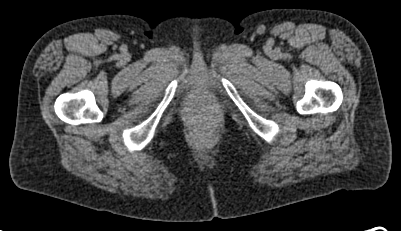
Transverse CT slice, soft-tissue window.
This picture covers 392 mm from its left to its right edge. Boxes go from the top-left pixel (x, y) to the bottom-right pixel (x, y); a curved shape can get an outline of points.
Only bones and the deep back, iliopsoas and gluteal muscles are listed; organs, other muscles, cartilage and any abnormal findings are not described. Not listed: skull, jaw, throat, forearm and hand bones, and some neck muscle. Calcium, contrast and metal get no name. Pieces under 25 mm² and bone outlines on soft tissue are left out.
The slice passes through the pelvis.
Left inferior pubic (ischiopubic) ramus and ischium: outline (223, 78) (231, 83) (250, 110) (277, 124) (279, 131) (273, 139) (266, 140) (253, 131) (224, 89). The right inferior pubic (ischiopubic) ramus and ischium are at outline (175, 80) (176, 89) (163, 109) (151, 139) (142, 148) (130, 151) (124, 143) (124, 130) (139, 126) (149, 118) (163, 100) (169, 84). Left femur: (297, 79) to (342, 113). Right femur: (54, 90) to (102, 125). Left gluteus maximus at (257, 127) to (354, 183). The right gluteus maximus is at (58, 136) to (172, 197). Left iliopsoas: (294, 70) to (303, 82). The right iliopsoas is at (92, 75) to (106, 94).